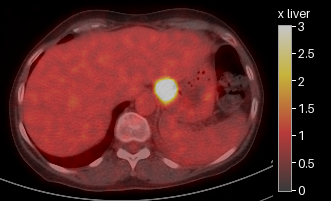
FDG PET/CT, transverse slice; fused image.
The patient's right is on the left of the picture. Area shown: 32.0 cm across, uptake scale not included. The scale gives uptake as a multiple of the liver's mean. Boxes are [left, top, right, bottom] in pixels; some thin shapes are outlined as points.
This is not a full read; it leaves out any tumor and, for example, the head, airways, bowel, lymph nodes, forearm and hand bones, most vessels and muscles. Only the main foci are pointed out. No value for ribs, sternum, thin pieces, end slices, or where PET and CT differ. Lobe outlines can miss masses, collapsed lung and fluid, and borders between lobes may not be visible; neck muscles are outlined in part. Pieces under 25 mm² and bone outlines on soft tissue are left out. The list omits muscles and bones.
Lower chest and upper abdomen.
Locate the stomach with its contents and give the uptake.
At [166, 61, 215, 123]; about 0.9 x liver; within 1 cm of its outline or inside it: peak above the display maximum of 3 x liver.
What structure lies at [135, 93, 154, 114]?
Aorta, about 1.0 x liver.
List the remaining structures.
Middle lobe of the right lung: [62, 34, 71, 40]
Liver: [24, 27, 213, 156]; mean uptake on this slice 1.0 times the whole liver's mean
Lower lobe of the right lung: outline 123,102 126,105 116,115 110,142 92,162 78,167 65,167 50,162 44,155 65,159 83,154 101,143 111,126 114,110
IVC: [114, 91, 122, 99]
Spleen: [158, 113, 245, 160]; about 0.8 x liver
There is increased uptake at [155, 78, 171, 94] (peak above the display maximum of 3 x liver).